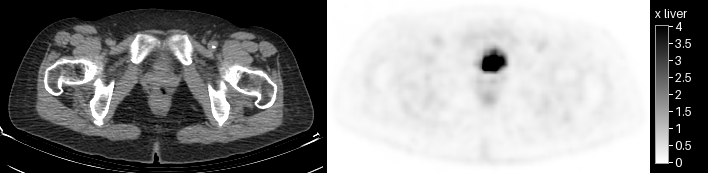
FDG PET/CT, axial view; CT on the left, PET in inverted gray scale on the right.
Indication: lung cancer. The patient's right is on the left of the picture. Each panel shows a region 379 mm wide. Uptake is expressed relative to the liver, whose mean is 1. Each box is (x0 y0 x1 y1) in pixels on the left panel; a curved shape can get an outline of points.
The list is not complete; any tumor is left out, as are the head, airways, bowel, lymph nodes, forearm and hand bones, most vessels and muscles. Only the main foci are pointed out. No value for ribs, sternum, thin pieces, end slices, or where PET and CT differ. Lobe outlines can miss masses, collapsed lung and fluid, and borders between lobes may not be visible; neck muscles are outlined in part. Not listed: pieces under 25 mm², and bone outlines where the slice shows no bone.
Pelvis.
The bladder is at (153 51 171 67), peak above the display maximum of 4 x liver. Left femoral artery: (211 41 217 48). Right femoral artery at (106 39 111 44). The left femoral vein is at (207 41 211 48). Left gluteus maximus, (179 108 281 143), about 0.2 x liver. The right gluteus maximus is at outline 41,94 51,97 97,126 132,127 137,130 137,135 130,139 111,139 80,132 51,121 38,109 38,98, about 0.2 x liver. Left iliopsoas muscle (222 40 251 63): about 0.3 x liver. Right iliopsoas muscle, (79 36 101 53), about 0.3 x liver. Left ischium (208 86 228 125): about 0.5 x liver. The left pubis is at (167 35 191 64). The right ischium is at (90 83 113 125), about 0.5 x liver. Right pubis (130 35 157 63): about 0.5 x liver. Left femur, (224 64 276 108), about 0.2 x liver. Right femur (44 58 99 95): about 0.3 x liver.